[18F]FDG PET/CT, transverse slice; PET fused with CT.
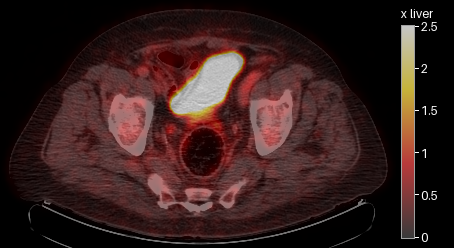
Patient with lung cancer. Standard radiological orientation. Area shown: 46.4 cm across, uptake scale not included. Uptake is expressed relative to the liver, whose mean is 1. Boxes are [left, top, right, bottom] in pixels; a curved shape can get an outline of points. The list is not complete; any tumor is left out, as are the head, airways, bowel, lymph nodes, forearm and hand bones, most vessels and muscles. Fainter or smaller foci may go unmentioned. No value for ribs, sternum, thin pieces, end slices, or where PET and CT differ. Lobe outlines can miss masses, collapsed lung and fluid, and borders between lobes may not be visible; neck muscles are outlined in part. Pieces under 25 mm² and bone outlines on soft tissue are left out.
The slice passes through the pelvis.
| Structure | Location | Uptake |
|---|---|---|
| urinary bladder | [175, 58, 237, 121] | peak above 2.5 times the liver's mean, the top of the scale |
| left external iliac or femoral artery | [247, 72, 260, 84] | - |
| right external iliac or femoral artery | [138, 68, 148, 77] | - |
| left external iliac or femoral vein | [237, 78, 250, 105] | - |
| right external iliac or femoral vein | [149, 81, 159, 92] | - |
| left deep back muscles | [211, 209, 221, 216] | - |
| left gluteus maximus | outline 331,163 340,163 342,167 324,186 251,215 237,214 236,209 243,201 270,184 302,177 | mean uptake 0.2 times the liver's |
| right gluteus maximus | outline 52,157 93,168 140,188 153,198 157,213 146,216 65,183 54,173 | mean uptake 0.2 times the liver's |
| left gluteus medius | [269, 97, 352, 176] | mean uptake 0.2 times the liver's |
| right gluteus medius | [50, 98, 99, 164] and [110, 162, 121, 169] | mean uptake 0.3 times the liver's |
| left gluteus minimus | [282, 93, 315, 152] | mean uptake 0.2 times the liver's |
| right gluteus minimus | [86, 99, 118, 149] | mean uptake 0.3 times the liver's |
| left iliopsoas | [253, 69, 299, 97] | mean uptake 0.3 times the liver's |
| right iliopsoas | [100, 68, 148, 96] | mean uptake 0.3 times the liver's |
| left ilium and acetabulum | [250, 90, 292, 155] | mean uptake 0.5 times the liver's |
| right ilium and acetabulum | [108, 94, 153, 155] | mean uptake 0.5 times the liver's |
| right ilium | [148, 175, 157, 188] | - |
| sacrum | [179, 189, 211, 211] and [156, 179, 177, 208] and [219, 184, 240, 207] | mean uptake 0.4 times the liver's |